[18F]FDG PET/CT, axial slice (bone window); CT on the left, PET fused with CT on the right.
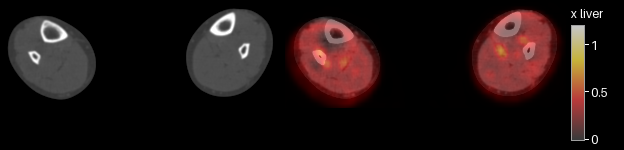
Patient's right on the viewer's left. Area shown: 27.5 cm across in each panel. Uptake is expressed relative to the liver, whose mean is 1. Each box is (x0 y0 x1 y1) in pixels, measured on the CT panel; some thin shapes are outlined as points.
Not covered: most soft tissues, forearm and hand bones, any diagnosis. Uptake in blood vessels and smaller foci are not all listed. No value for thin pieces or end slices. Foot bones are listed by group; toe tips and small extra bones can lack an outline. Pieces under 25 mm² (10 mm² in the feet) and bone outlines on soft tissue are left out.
Lower legs.
On this slice:
Left fibula: (238 42 249 58)
Right fibula: (28 50 40 64)
Left tibia: (210 12 236 37); about 0.2 x liver
Right tibia: (39 19 67 43); about 0.2 x liver